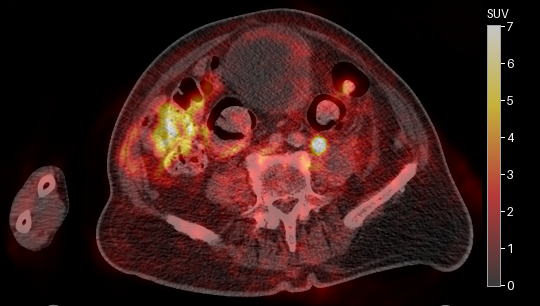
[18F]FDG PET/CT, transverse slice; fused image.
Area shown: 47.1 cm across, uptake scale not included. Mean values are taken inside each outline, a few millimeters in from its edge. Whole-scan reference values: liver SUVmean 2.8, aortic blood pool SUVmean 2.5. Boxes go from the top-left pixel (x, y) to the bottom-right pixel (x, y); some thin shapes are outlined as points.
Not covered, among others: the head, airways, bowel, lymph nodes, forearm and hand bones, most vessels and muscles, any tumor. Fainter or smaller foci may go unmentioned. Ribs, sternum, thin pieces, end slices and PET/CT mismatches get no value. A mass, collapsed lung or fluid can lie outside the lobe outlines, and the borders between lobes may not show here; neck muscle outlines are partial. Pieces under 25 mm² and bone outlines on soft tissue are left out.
Lower abdomen, at the iliac crests.
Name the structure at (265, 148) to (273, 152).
Left common iliac vein.
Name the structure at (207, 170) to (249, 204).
Right psoas muscle, mean SUV 1.9.
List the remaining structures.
Right paraspinal muscles: (230, 231) to (287, 269); mean SUV 0.9
Right common iliac artery: (270, 134) to (281, 146)
Left iliac bone: outline (411, 162) (416, 162) (415, 173) (404, 183) (403, 190) (397, 190) (374, 207) (358, 226) (353, 229) (345, 227) (344, 219) (348, 213) (383, 190); mean SUV 1.5
Right iliac bone: outline (165, 214) (218, 234) (218, 241) (210, 244) (204, 239) (193, 238) (177, 230) (167, 221); mean SUV 1.7
Vertebrae (parts of two levels): (244, 151) to (329, 250) and (270, 219) to (278, 227); mean SUV 1.8
Left psoas muscle: (314, 147) to (352, 184); mean SUV 1.6
Left paraspinal muscles: (299, 222) to (347, 263); mean SUV 1.0
Left common iliac artery: (287, 133) to (306, 146)
Further areas of uptake in the abdomen or pelvis: (153, 99) to (201, 165) and (311, 136) to (326, 154); brightest of these: peak above the display maximum of SUV 7.